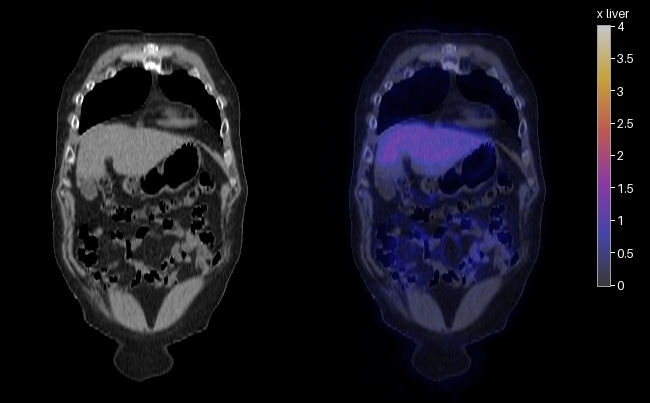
PET/CT with FDG, coronal reformat; CT on the left, PET fused with CT on the right.
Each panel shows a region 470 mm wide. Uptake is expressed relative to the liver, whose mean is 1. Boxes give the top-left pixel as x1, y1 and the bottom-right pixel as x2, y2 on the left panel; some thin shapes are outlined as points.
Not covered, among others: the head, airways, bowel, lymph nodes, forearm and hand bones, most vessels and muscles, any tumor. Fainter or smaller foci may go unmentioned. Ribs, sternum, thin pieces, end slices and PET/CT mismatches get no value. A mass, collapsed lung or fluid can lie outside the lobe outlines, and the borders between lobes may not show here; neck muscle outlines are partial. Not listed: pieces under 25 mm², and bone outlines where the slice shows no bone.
The plane lies in the front part of the trunk.
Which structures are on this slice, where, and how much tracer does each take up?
Gallbladder, x1=81 y1=181 x2=97 y2=199, mean uptake 0.2 times the liver's. The liver is at x1=75 y1=125 x2=185 y2=186, mean uptake on this slice 0.9 times the whole liver's mean. Right middle lobe x1=80 y1=81 x2=145 y2=130: mean uptake 0.2 times the liver's. Left upper lobe x1=159 y1=72 x2=221 y2=130: mean uptake 0.1 times the liver's. Right upper lobe, x1=109 y1=69 x2=150 y2=93, mean uptake 0.2 times the liver's. Stomach, x1=123 y1=141 x2=201 y2=196, mean uptake 0.3 times the liver's. Right ventricle at x1=162 y1=109 x2=189 y2=127. Sternum at x1=142 y1=44 x2=161 y2=71. Right ribs at x1=87 y1=81 x2=93 y2=90 and x1=76 y1=94 x2=82 y2=102 and x1=72 y1=116 x2=78 y2=127 and x1=66 y1=147 x2=73 y2=158. Left ribs at x1=206 y1=87 x2=210 y2=93 and x1=216 y1=100 x2=222 y2=108 and x1=220 y1=119 x2=227 y2=136.